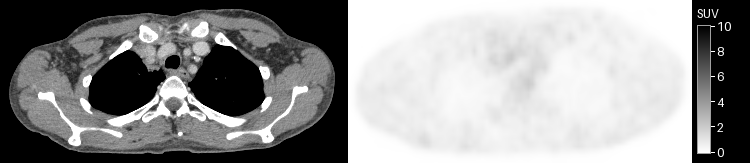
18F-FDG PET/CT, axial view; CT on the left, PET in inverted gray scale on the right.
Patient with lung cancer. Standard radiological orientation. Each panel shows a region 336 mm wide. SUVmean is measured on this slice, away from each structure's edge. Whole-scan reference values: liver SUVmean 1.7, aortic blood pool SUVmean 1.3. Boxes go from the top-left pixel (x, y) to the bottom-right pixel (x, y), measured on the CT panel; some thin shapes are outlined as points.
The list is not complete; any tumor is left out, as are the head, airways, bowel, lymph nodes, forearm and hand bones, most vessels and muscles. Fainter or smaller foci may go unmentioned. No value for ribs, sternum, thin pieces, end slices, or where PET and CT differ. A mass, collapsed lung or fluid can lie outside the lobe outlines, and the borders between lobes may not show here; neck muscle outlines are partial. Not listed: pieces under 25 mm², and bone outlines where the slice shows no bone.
The slice passes through the chest.
[{"structure": "left upper lobe", "location": "(190, 46) to (263, 115)", "uptake": "SUVmean 0.3, well below the liver"}, {"structure": "right upper lobe", "location": "(90, 52) to (163, 114)", "uptake": "SUVmean 0.3, well below the liver"}, {"structure": "left deep back muscles", "location": "(178, 115) to (206, 136)", "uptake": "SUVmean 0.6"}, {"structure": "right deep back muscles", "location": "(140, 116) to (169, 137)", "uptake": "SUVmean 0.5"}, {"structure": "left clavicle", "location": "(189, 21) to (208, 37)"}, {"structure": "right clavicle", "location": "(138, 25) to (158, 42)", "uptake": "SUVmean 1.2"}, {"structure": "left scapula", "location": "outline (296, 86) (305, 86) (307, 89) (295, 97) (289, 111) (273, 124) (273, 138) (270, 141) (264, 141) (259, 134) (228, 137) (234, 131) (262, 129) (270, 124) (287, 109)"}, {"structure": "right scapula", "location": "outline (40, 92) (51, 92) (63, 114) (75, 125) (99, 126) (120, 134) (83, 130) (79, 135) (80, 142) (71, 144) (71, 128) (50, 101) (38, 96)"}, {"structure": "sternum", "location": "(183, 22) to (191, 31)"}, {"structure": "vertebrae (parts of two levels)", "location": "(160, 76) to (186, 97) and (143, 103) to (168, 122) and (176, 103) to (188, 114) and (192, 110) to (205, 119)"}, {"structure": "right ribs", "location": "(110, 42) to (131, 58) and (84, 76) to (91, 86) and outline (156, 95) (157, 101) (146, 108) (138, 118) (118, 125) (111, 122) (113, 119) (127, 115) (143, 106) and (81, 99) to (90, 111)"}, {"structure": "left ribs", "location": "(215, 34) to (234, 48) and (260, 67) to (269, 78) and outline (190, 95) (206, 107) (242, 121) (234, 125) (220, 122) (190, 102) and (262, 97) to (269, 110)"}]